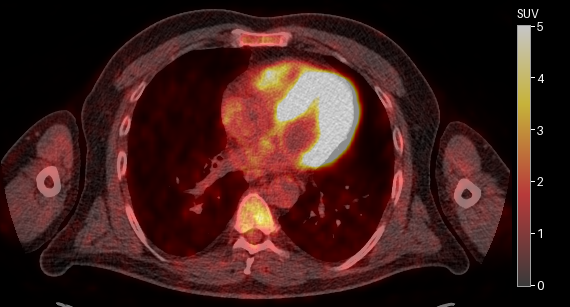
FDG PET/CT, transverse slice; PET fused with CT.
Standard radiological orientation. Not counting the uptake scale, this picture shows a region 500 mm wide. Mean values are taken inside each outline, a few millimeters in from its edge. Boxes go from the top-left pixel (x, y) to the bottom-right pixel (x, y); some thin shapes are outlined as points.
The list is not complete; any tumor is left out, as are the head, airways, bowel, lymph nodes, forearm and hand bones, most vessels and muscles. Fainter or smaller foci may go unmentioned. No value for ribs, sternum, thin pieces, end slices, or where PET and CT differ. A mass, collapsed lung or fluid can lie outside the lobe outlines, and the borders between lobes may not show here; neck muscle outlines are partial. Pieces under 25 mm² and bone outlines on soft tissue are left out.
Thoracic level.
[{"structure": "left lower lobe", "location": "(280, 162) to (393, 261)", "uptake": "SUVmean about 0.7"}, {"structure": "right lower lobe", "location": "(127, 145) to (247, 256)", "uptake": "SUVmean about 0.7"}, {"structure": "right middle lobe", "location": "(129, 48) to (248, 158)", "uptake": "SUVmean about 0.5"}, {"structure": "left upper lobe", "location": "outline (326, 57) (356, 72) (376, 94) (388, 120) (393, 167) (374, 161) (355, 162) (339, 168) (324, 165) (334, 161) (350, 144) (360, 113) (354, 86)", "uptake": "SUVmean about 0.5"}, {"structure": "myocardium", "location": "outline (324, 77) (339, 80) (347, 86) (353, 97) (354, 118) (344, 141) (330, 155) (311, 159) (309, 152) (325, 145) (343, 121) (345, 106) (340, 94) (334, 88) (324, 87) (302, 110) (277, 118) (277, 114) (309, 83)", "uptake": "over SUV 5, where the scale ends"}, {"structure": "left atrium", "location": "(235, 131) to (307, 168)", "uptake": "SUVmean about 1.8"}, {"structure": "right atrium", "location": "(221, 91) to (270, 141)", "uptake": "SUVmean about 1.8"}, {"structure": "left ventricle", "location": "(275, 88) to (344, 153)", "uptake": "over SUV 5, where the scale ends"}, {"structure": "right ventricle", "location": "(251, 57) to (327, 116)", "uptake": "SUVmean about 3.6"}, {"structure": "aorta", "location": "(268, 177) to (299, 208)", "uptake": "SUVmean about 1.4"}, {"structure": "left deep back muscles", "location": "(255, 253) to (302, 279)", "uptake": "SUVmean about 0.9"}, {"structure": "right deep back muscles", "location": "(198, 251) to (245, 278)", "uptake": "SUVmean about 0.8"}, {"structure": "left humerus", "location": "(454, 179) to (480, 208)", "uptake": "SUVmean about 0.7"}, {"structure": "right humerus", "location": "(36, 166) to (60, 197)", "uptake": "SUVmean about 1.0"}, {"structure": "sternum", "location": "(237, 30) to (282, 45)"}, {"structure": "vertebrae (parts of two levels)", "location": "(235, 194) to (273, 235) and outline (238, 239) (245, 240) (251, 245) (259, 245) (270, 240) (278, 248) (287, 251) (288, 256) (280, 259) (280, 256) (268, 247) (251, 253) (247, 248) (234, 247) and (244, 257) to (253, 273)", "uptake": "SUVmean about 3.0"}, {"structure": "right ribs", "location": "(131, 83) to (143, 101) and (120, 117) to (130, 135) and (118, 152) to (125, 179) and (127, 206) to (165, 261)"}, {"structure": "left ribs", "location": "(375, 88) to (391, 108) and (394, 128) to (402, 153) and (392, 171) to (400, 205) and outline (381, 226) (382, 232) (379, 238) (364, 255) (348, 267) (335, 270) (334, 268) (359, 253)"}]